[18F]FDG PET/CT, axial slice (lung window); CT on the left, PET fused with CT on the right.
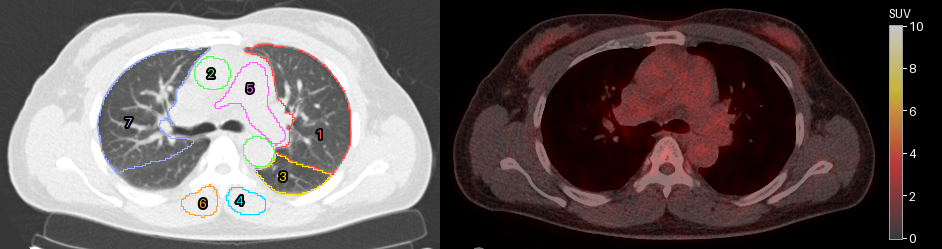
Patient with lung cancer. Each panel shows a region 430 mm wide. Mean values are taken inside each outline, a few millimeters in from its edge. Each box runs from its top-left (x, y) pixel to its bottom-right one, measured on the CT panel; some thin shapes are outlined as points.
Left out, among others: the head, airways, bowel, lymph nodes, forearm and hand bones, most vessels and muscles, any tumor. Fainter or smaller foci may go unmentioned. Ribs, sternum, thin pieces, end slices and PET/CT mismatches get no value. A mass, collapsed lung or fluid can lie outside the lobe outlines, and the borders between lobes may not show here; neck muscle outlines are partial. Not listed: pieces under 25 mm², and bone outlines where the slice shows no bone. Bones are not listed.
Thoracic level.
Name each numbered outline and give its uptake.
1: left upper lobe, SUVmean 0.6
2: aorta, SUVmean 2.0
3: left lower lobe, SUVmean 0.6
4: left deep back muscles, SUVmean 0.7
5: pulmonary artery, SUVmean 2.0
6: right deep back muscles, SUVmean 0.8
7: right upper lobe, SUVmean 0.6
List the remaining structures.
Right lower lobe: (118, 138) to (210, 191); SUVmean 0.7